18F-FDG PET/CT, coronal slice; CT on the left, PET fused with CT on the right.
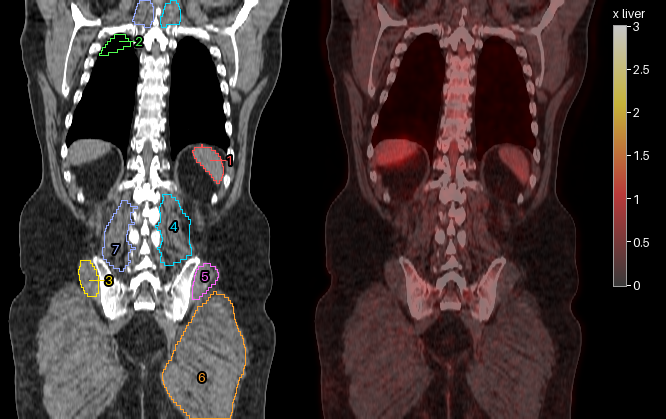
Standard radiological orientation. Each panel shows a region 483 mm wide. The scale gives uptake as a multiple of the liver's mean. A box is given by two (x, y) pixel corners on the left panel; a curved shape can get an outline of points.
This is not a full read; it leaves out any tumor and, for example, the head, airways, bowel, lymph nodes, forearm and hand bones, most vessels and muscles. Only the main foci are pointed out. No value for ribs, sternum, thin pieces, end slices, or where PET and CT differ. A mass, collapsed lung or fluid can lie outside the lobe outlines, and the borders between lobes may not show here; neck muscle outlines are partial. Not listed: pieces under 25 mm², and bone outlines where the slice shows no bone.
The plane lies in the back part of the trunk.
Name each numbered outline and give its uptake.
1: spleen, mean uptake 0.6 times the liver's
2: right upper lobe
3: right gluteus medius, mean uptake 0.2 times the liver's
4: left deep back muscles, mean uptake 0.3 times the liver's
5: left gluteus medius, mean uptake 0.2 times the liver's
6: left gluteus maximus, mean uptake 0.2 times the liver's
7: right deep back muscles, mean uptake 0.2 times the liver's
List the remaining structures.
Liver: (69, 141)-(109, 165); here 0.8 times the whole liver's mean
Left lower lobe: (170, 38)-(229, 155); mean uptake 0.2 times the liver's
Right lower lobe: (67, 44)-(138, 158); mean uptake 0.2 times the liver's
Right gluteus maximus: (39, 285)-(121, 418); mean uptake 0.2 times the liver's
Left ilium: (171, 256)-(199, 318); mean uptake 0.4 times the liver's
Right ilium: (93, 256)-(119, 315); mean uptake 0.5 times the liver's
Sacrum: outline (141, 272) (150, 272) (154, 278) (158, 278) (160, 288) (169, 285) (166, 293) (168, 297) (174, 300) (175, 318) (168, 318) (164, 303) (154, 296) (153, 285) (147, 277) (143, 277) (139, 281) (139, 284) (136, 285) (134, 296) (130, 296) (126, 300) (125, 312) (122, 315) (116, 315) (115, 318) (111, 318) (114, 300) (116, 297) (120, 297) (122, 293) (121, 285) (129, 288) (132, 278) (136, 278) and (135, 297)-(154, 309); mean uptake 0.4 times the liver's
Left scapula: outline (245, 0) (259, 0) (259, 2) (255, 2) (251, 6) (245, 21) (242, 21) (237, 30) (234, 31) (234, 43) (237, 50) (237, 74) (233, 87) (233, 84) (230, 83) (230, 78) (235, 74) (236, 68) (233, 41) (229, 33) (218, 33) (213, 28) (230, 28) (234, 24) (238, 13) (241, 12); mean uptake 0.3 times the liver's
Right scapula: outline (72, 3) (75, 3) (84, 19) (87, 19) (88, 22) (99, 22) (99, 24) (95, 24) (94, 27) (91, 27) (90, 24) (82, 24) (75, 31) (66, 63) (65, 80) (68, 93) (64, 96) (62, 93) (64, 69) (75, 27) (75, 22) (72, 18); mean uptake 0.3 times the liver's
Vertebrae (parts of 16 levels): (156, 9)-(159, 15) and (153, 19)-(158, 27) and (134, 25)-(165, 40) and (166, 25)-(176, 33) and (145, 38)-(150, 49) and (160, 41)-(165, 49) and (145, 56)-(164, 74) and (142, 75)-(164, 90) and (140, 91)-(162, 105) and (137, 106)-(161, 121) and (136, 122)-(159, 140) and (136, 141)-(143, 152) and (152, 141)-(158, 152) and (135, 156)-(143, 180) and (151, 156)-(159, 183) and outline (155, 172) (160, 181) (172, 181) (174, 184) (174, 190) (167, 190) (166, 187) (154, 187) (155, 202) (153, 199) (147, 199) (146, 196) (145, 199) (140, 199) (138, 202) (139, 187) (124, 187) (121, 190) (122, 181) (131, 181) (135, 175) (139, 175) (139, 187) (142, 188) (143, 184) (149, 184) (148, 190) (152, 191) and (133, 188)-(136, 199) and (156, 191)-(159, 202) and (142, 203)-(154, 221) and (154, 209)-(158, 221) and (133, 213)-(135, 218) and (141, 219)-(148, 234) and (129, 228)-(133, 240) and (134, 231)-(138, 240) and (151, 231)-(155, 243) and (155, 231)-(158, 243) and (140, 241)-(148, 252) and (134, 256)-(151, 271); mean uptake 0.6 times the liver's
Right ribs: (98, 25)-(134, 37) and (134, 38)-(142, 46) and (89, 44)-(98, 52) and (140, 53)-(145, 65) and (85, 59)-(92, 68) and (140, 69)-(142, 77) and (80, 75)-(88, 83) and (137, 88)-(139, 93) and (74, 91)-(80, 102) and (66, 116)-(70, 127) and (135, 119)-(136, 124) and (131, 138)-(135, 149) and (61, 144)-(66, 158) and (128, 159)-(133, 168) and (64, 172)-(68, 180) and (78, 194)-(82, 202)
Left ribs: (177, 25)-(208, 40) and (169, 41)-(175, 46) and (211, 47)-(220, 58) and (165, 53)-(168, 65) and (218, 66)-(224, 74) and (165, 72)-(167, 77) and (221, 81)-(227, 93) and (224, 103)-(229, 115) and (161, 119)-(164, 130) and (226, 122)-(230, 133) and (160, 141)-(164, 149) and (228, 150)-(233, 162) and (162, 163)-(168, 168) and (224, 175)-(229, 187) and (212, 194)-(216, 202)